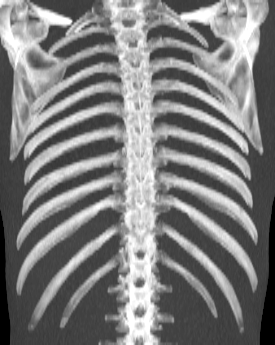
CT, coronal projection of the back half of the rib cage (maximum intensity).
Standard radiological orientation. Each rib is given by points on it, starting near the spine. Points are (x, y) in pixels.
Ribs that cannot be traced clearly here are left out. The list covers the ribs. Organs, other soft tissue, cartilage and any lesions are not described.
Right rib 1: (97, 17) (78, 24)
Right rib 2: (99, 28) (79, 34) (60, 43)
Right rib 3: (102, 48) (82, 54)
Right rib 4: (105, 66) (85, 73) (65, 83)
Right rib 5: (107, 85) (87, 91) (66, 102)
Right rib 6: (108, 108) (87, 113) (67, 122)
Right rib 7: (109, 132) (88, 137) (67, 145)
Right rib 8: (109, 158) (89, 163) (68, 172)
Right rib 9: (110, 180) (89, 187) (69, 198)
Right rib 10: (110, 201) (89, 212) (68, 227)
Right rib 11: (110, 232) (89, 248) (67, 268)
Right rib 12: (109, 265) (88, 283) (68, 310)
Left rib 1: (155, 13) (176, 16)
Left rib 2: (157, 22) (178, 28) (201, 38)
Left rib 3: (160, 43) (181, 44) (202, 51)
Left rib 4: (163, 63) (184, 65)
Left rib 5: (165, 85) (186, 89) (208, 99)
Left rib 6: (166, 105) (187, 110) (208, 120)
Left rib 7: (167, 130) (188, 136) (209, 143)
Left rib 8: (168, 154) (189, 160) (210, 168)
Left rib 9: (168, 179) (189, 186) (210, 197)
Left rib 10: (169, 200) (189, 211) (210, 226)
Left rib 11: (168, 230) (189, 246) (209, 265)
Left rib 12: (168, 261) (188, 276) (209, 300)